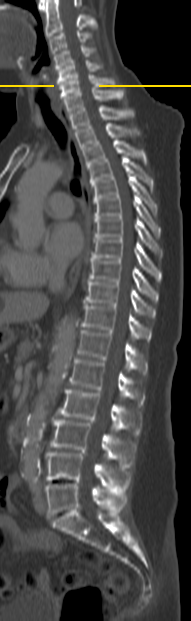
Sagittal CT along the spine; the yellow line, broken over the vertebra, marks the level of the next picture.
The line crosses the C6 vertebral body.
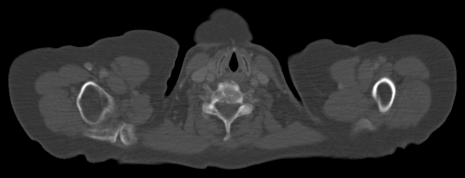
Axial CT, bone window.
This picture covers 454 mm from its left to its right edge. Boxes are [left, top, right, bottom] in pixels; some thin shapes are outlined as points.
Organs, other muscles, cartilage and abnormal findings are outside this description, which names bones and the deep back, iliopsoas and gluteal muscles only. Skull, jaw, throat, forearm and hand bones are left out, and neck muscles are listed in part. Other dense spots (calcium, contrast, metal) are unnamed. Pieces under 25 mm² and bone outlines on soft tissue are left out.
C6: outline 225,82 236,83 242,93 252,90 252,98 258,101 249,101 250,96 243,95 241,102 213,103 223,117 232,117 239,110 252,110 232,120 225,139 225,122 202,110 203,105 211,102 211,93 203,87 215,91 219,83 and [200, 96, 207, 102]. Part of C7 at [239, 103, 252, 109]. The right clavicle is at [118, 124, 135, 144]. Left humerus: [372, 76, 395, 113]. The right humerus is at [77, 81, 114, 126]. Left scapula at [363, 121, 372, 128]. Right scapula: [86, 119, 118, 141]. Left paraspinal muscles (part) at [234, 119, 259, 141]. Right paraspinal muscles (part) at [196, 119, 219, 139].